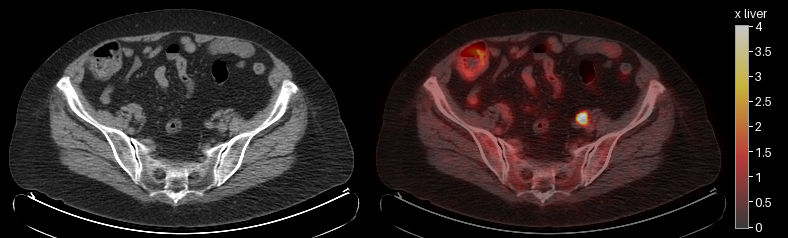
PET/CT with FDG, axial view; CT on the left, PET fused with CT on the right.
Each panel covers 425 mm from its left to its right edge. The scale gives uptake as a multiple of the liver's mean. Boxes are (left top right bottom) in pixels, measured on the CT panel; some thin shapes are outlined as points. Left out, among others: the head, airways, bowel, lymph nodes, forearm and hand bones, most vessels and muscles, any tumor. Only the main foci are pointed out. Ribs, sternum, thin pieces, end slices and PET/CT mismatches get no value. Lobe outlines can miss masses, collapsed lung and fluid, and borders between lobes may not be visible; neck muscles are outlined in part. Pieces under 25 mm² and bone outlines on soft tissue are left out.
Pelvic level.
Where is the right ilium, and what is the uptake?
Outline 64,77 68,78 89,115 130,139 138,167 136,176 129,175 119,164 106,136 71,108 57,86; mean uptake 0.8 times the liver's.
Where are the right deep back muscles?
At (156 194 170 201).
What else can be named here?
Sacrum: (133 141 224 202); mean uptake 0.6 times the liver's
Right gluteus maximus: outline 65,150 85,153 109,164 131,179 142,190 144,198 138,199 69,168 60,159 61,152; mean uptake 0.3 times the liver's
Left ilium: outline 284,81 291,82 297,88 289,97 284,112 249,140 239,166 218,185 217,170 226,149 225,144 238,135 252,131 271,115; mean uptake 0.7 times the liver's
Right gluteus minimus: (62 99 94 130)
Right iliac artery: (127 111 134 117)
Right iliopsoas: (81 98 131 129); mean uptake 0.4 times the liver's
Right iliac vein: (135 113 143 120)
Left iliopsoas: outline 274,91 278,93 278,99 273,111 254,128 234,134 221,119 221,113 228,109 236,112 243,120 249,119 266,106; mean uptake 0.3 times the liver's
Left deep back muscles: (187 195 196 200)
Left gluteus maximus: outline 286,157 291,162 283,172 233,194 221,198 211,196 251,165; mean uptake 0.3 times the liver's
Left iliac artery: (213 110 220 116)
Right gluteus medius: (50 107 111 157); mean uptake 0.4 times the liver's
Left gluteus medius: (245 104 305 161); mean uptake 0.3 times the liver's
Left iliac vein: (216 122 226 132)
There is increased uptake at (209 112 220 124) (peak above 4 times the liver's mean, the top of the scale).